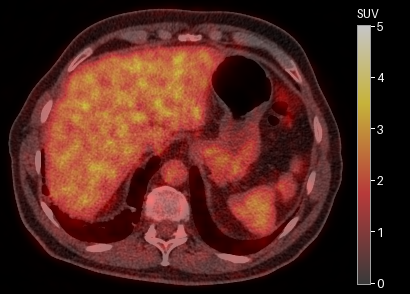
PET/CT with FDG, transverse slice; fused image.
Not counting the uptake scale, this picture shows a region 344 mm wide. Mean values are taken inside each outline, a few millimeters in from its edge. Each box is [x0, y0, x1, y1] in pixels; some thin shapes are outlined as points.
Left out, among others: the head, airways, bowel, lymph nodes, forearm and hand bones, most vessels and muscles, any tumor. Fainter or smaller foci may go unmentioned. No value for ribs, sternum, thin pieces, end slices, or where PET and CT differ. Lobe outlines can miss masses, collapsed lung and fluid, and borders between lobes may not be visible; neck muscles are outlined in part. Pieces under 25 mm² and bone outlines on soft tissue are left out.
Level of the lung bases and upper abdomen.
On this slice:
Liver: [45, 46, 226, 217]; SUVmean 2.4
Left lower lobe: outline 193,167 203,184 207,214 222,234 234,240 258,240 283,226 281,230 266,245 250,253 234,254 214,248 204,239 194,220 190,183; SUVmean 0.6, well below the liver
Right lower lobe: outline 153,157 158,158 158,168 147,180 138,219 121,239 109,242 79,239 62,227 51,210 51,206 56,206 77,220 96,223 112,220 130,207 128,195 134,174 137,169 144,169; SUVmean 0.8, well below the liver
Spleen: [227, 158, 300, 234]; SUVmean 2.1, similar to the liver
Stomach: [191, 54, 273, 185]; SUVmean 0.9, well below the liver
Aorta: [161, 160, 187, 185]; SUVmean 1.9, below the liver
Inferior vena cava: [141, 138, 158, 151]
Left deep back muscles: [171, 246, 223, 271]; SUVmean 0.8
Right deep back muscles: [108, 241, 158, 265]; SUVmean 0.9
Vertebrae (parts of two levels): [147, 186, 187, 211] and [147, 226, 155, 236] and [176, 226, 186, 237] and outline 145,237 160,238 164,241 174,238 179,240 186,238 186,240 170,249 166,258 167,263 164,265 162,263 164,254 161,249 148,242
Right ribs: [68, 51, 87, 71] and [40, 101, 50, 122] and [36, 152, 39, 173] and [42, 203, 58, 227] and [87, 244, 112, 250]
Left ribs: [285, 62, 301, 83] and [314, 118, 321, 142] and [307, 172, 313, 193] and [279, 218, 297, 237] and [216, 254, 247, 262]